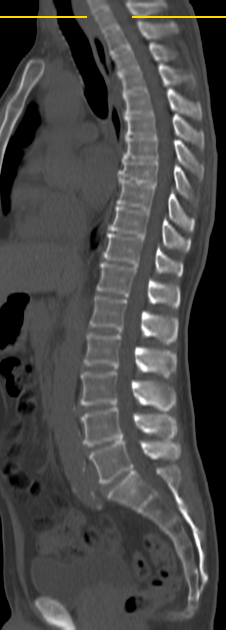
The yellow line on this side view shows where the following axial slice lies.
The line crosses the T1 vertebral body.
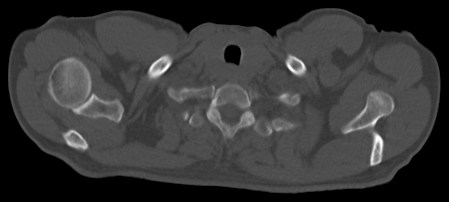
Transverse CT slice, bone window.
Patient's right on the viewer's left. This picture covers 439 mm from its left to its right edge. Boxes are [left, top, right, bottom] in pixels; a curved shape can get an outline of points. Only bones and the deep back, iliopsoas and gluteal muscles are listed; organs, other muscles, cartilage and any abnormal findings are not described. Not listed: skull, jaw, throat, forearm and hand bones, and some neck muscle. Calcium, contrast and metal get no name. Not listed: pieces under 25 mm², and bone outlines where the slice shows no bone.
Structures:
T1 vertebra: [207, 84, 250, 140]
Part of T2: [244, 111, 270, 135] and [190, 113, 203, 126]
Left 1st rib: [279, 92, 298, 106]
Left 2nd rib: [268, 118, 294, 130]
Right 1st rib: [168, 88, 211, 101]
Right 2nd rib: [182, 110, 189, 119]
Left clavicle: [284, 53, 305, 76]
Right clavicle: [148, 53, 174, 79]
Right humerus: [48, 57, 91, 109]
Left scapula: [343, 90, 394, 165]
Right scapula: [72, 91, 123, 122] and [63, 129, 87, 150]
Left deep back muscles: [233, 130, 266, 161]
Right deep back muscles: [188, 125, 220, 153]